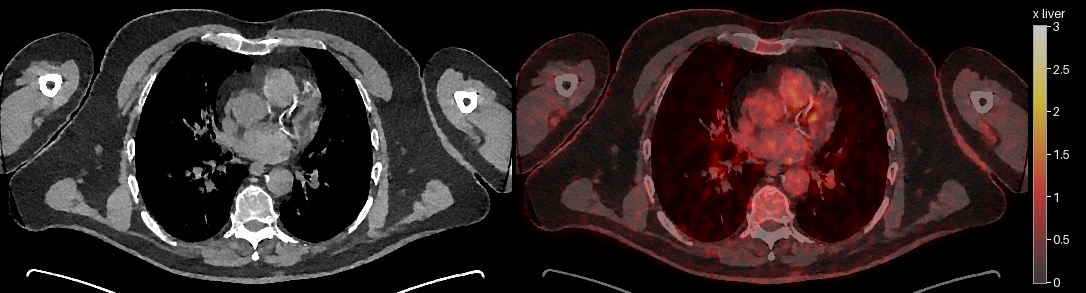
FDG PET/CT, transverse slice; CT on the left, PET fused with CT on the right.
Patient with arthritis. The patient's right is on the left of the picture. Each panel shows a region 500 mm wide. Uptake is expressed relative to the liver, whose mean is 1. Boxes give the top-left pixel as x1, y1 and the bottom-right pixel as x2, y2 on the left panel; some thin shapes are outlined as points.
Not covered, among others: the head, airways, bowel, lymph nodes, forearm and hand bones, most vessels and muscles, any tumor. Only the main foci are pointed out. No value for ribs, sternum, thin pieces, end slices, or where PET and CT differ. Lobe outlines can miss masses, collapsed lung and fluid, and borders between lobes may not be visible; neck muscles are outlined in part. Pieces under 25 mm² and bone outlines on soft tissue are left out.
Thoracic level.
[{"structure": "left lower lobe", "location": "x1=279 y1=164 x2=370 y2=242"}, {"structure": "right lower lobe", "location": "x1=135 y1=138 x2=248 y2=242"}, {"structure": "right middle lobe", "location": "x1=135 y1=58 x2=220 y2=151"}, {"structure": "left upper lobe", "location": "x1=301 y1=48 x2=372 y2=171", "uptake": "mean uptake 0.2 times the liver's"}, {"structure": "right upper lobe", "location": "x1=172 y1=43 x2=251 y2=82", "uptake": "mean uptake 0.2 times the liver's"}, {"structure": "myocardium", "location": "x1=292 y1=93 x2=323 y2=129"}, {"structure": "left atrium", "location": "x1=238 y1=129 x2=291 y2=161", "uptake": "mean uptake 0.9 times the liver's"}, {"structure": "right atrium", "location": "x1=226 y1=98 x2=233 y2=112"}, {"structure": "right ventricle", "location": "x1=260 y1=67 x2=297 y2=103", "uptake": "mean uptake 0.9 times the liver's"}, {"structure": "aorta", "location": "x1=233 y1=94 x2=269 y2=123 and x1=267 y1=169 x2=292 y2=194", "uptake": "mean uptake 0.9 times the liver's"}, {"structure": "left deep back muscles", "location": "x1=260 y1=241 x2=297 y2=260", "uptake": "mean uptake 0.3 times the liver's"}, {"structure": "right deep back muscles", "location": "x1=211 y1=241 x2=250 y2=260", "uptake": "mean uptake 0.4 times the liver's"}, {"structure": "left humerus", "location": "x1=454 y1=91 x2=478 y2=113", "uptake": "mean uptake 0.2 times the liver's"}, {"structure": "right humerus", "location": "x1=38 y1=74 x2=60 y2=96", "uptake": "mean uptake 0.1 times the liver's"}, {"structure": "sternum", "location": "x1=232 y1=35 x2=270 y2=54"}, {"structure": "vertebrae (parts of three levels)", "location": "x1=233 y1=187 x2=274 y2=222 and x1=238 y1=226 x2=251 y2=234 and x1=259 y1=227 x2=268 y2=232 and x1=235 y1=232 x2=272 y2=249 and x1=252 y1=255 x2=257 y2=259", "uptake": "mean uptake 0.9 times the liver's"}, {"structure": "right ribs", "location": "x1=140 y1=73 x2=156 y2=106 and x1=127 y1=138 x2=134 y2=160 and x1=127 y1=175 x2=137 y2=201 and x1=141 y1=212 x2=174 y2=243 and x1=220 y1=218 x2=234 y2=239"}, {"structure": "left ribs", "location": "x1=355 y1=78 x2=370 y2=109 and x1=371 y1=129 x2=377 y2=148 and x1=372 y1=162 x2=380 y2=183 and x1=349 y1=196 x2=373 y2=231 and x1=273 y1=221 x2=297 y2=243"}]